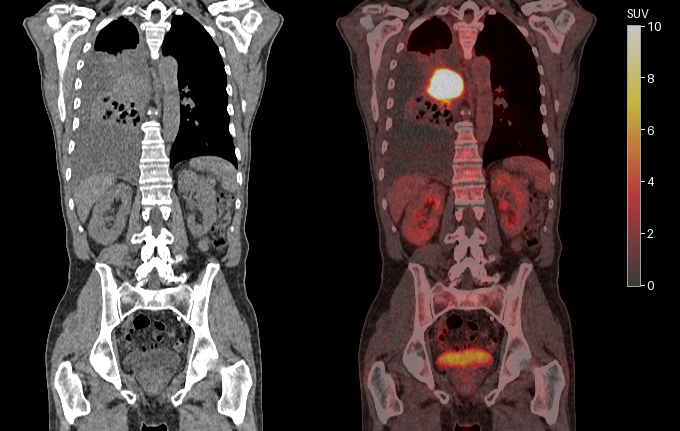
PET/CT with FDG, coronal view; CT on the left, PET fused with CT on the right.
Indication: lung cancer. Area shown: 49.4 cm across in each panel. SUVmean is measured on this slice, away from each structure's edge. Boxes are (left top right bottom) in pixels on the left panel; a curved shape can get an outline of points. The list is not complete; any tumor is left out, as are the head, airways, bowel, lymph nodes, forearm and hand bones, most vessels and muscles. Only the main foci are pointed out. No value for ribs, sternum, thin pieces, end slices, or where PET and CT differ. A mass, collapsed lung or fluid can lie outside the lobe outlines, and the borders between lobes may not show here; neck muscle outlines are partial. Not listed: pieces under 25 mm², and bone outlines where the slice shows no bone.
The plane lies in the back part of the trunk.
[{"structure": "urinary bladder", "location": "(123 352 179 368)", "uptake": "peak SUV 6.4 in this picture"}, {"structure": "left kidney", "location": "(178 171 215 235)", "uptake": "SUVmean 2.1, above the liver"}, {"structure": "right kidney", "location": "(88 184 130 244)", "uptake": "SUVmean 2.2, above the liver"}, {"structure": "liver", "location": "(74 172 114 222)", "uptake": "SUVmean 1.6"}, {"structure": "left lower lobe", "location": "(170 81 236 166)", "uptake": "SUVmean 0.4, well below the liver"}, {"structure": "left upper lobe", "location": "(161 13 226 95)", "uptake": "SUVmean 0.3, well below the liver"}, {"structure": "right upper lobe", "location": "(94 17 137 51)", "uptake": "SUVmean 0.5, well below the liver"}, {"structure": "spleen", "location": "(189 156 236 190)", "uptake": "SUVmean 1.7, similar to the liver"}, {"structure": "aorta", "location": "(158 56 179 143)", "uptake": "SUVmean 1.4, similar to the liver"}, {"structure": "left deep back muscles", "location": "(164 0 172 3)"}, {"structure": "right deep back muscles", "location": "(134 0 147 5)"}, {"structure": "right gluteus maximus", "location": "(56 313 73 349)", "uptake": "SUVmean 0.6"}, {"structure": "left gluteus medius", "location": "(211 274 248 355)", "uptake": "SUVmean 0.7"}, {"structure": "right gluteus medius", "location": "outline 91,270 95,270 99,275 97,316 93,325 81,335 69,359 64,363 58,363 58,350 64,344 65,339 77,321 80,292", "uptake": "SUVmean 0.6"}, {"structure": "left gluteus minimus", "location": "outline 211,320 217,333 230,350 231,357 225,357 218,348 214,340 213,332 211,331", "uptake": "SUVmean 0.8"}, {"structure": "right gluteus minimus", "location": "(80 326 97 357)"}, {"structure": "left psoas", "location": "(172 193 187 256)", "uptake": "SUVmean 0.8"}, {"structure": "left iliacus", "location": "(196 277 200 282)"}, {"structure": "right psoas", "location": "(129 193 139 233)", "uptake": "SUVmean 0.8"}, {"structure": "left ilium, acetabulum and ischium", "location": "outline 209,262 219,264 219,269 212,281 207,300 207,329 217,355 209,359 205,364 207,367 205,376 192,381 190,387 185,390 181,397 179,404 173,406 171,400 173,392 186,389 186,375 192,347 194,346 195,334 189,323 192,307 194,306 194,287 202,289", "uptake": "SUVmean 1.1"}, {"structure": "right ilium and acetabulum", "location": "(89 262 120 387)", "uptake": "SUVmean 1.2"}, {"structure": "right inferior pubic (ischiopubic) ramus and ischium", "location": "(122 390 135 404)", "uptake": "SUVmean 0.9"}, {"structure": "sacrum", "location": "(115 283 193 321)", "uptake": "SUVmean 1.6"}, {"structure": "left clavicle", "location": "(208 0 234 16)", "uptake": "SUVmean 0.8"}, {"structure": "right clavicle", "location": "(69 4 94 18)", "uptake": "SUVmean 0.9"}, {"structure": "left femur", "location": "(217 360 251 424) and (203 360 215 368)", "uptake": "SUVmean 0.7"}, {"structure": "right femur", "location": "(54 362 89 423)", "uptake": "SUVmean 0.6"}, {"structure": "left humerus", "location": "(241 7 261 33)", "uptake": "SUVmean 0.5"}, {"structure": "right humerus", "location": "(46 13 60 33)", "uptake": "SUVmean 0.4"}, {"structure": "left scapula", "location": "(216 0 252 51) and (242 101 244 110)", "uptake": "SUVmean 1.1"}, {"structure": "right scapula", "location": "outline 57,4 68,6 68,14 71,19 78,19 79,17 88,19 86,31 73,39 67,52 67,59 61,77 61,93 64,107 63,121 60,119 58,106 60,71 57,65 54,34 64,25 66,19 56,12 49,14 50,7", "uptake": "SUVmean 1.0"}, {"structure": "vertebrae (parts of 13 levels)", "location": "(147 0 165 10) and outline 134,6 140,7 144,11 149,11 148,20 153,24 161,20 161,11 167,11 171,7 175,8 164,19 164,27 163,25 145,25 145,22 148,21 147,19 136,12 and (145 28 163 42) and (148 43 160 55) and (144 122 158 125) and (142 126 161 141) and (140 144 167 160) and (139 165 171 183) and (140 184 171 203) and (159 206 170 218) and (142 208 149 220) and (133 227 154 258) and (157 229 172 256) and outline 143,245 147,262 152,257 163,259 165,247 167,247 170,257 179,255 180,258 172,263 166,259 163,274 159,274 157,266 152,265 143,276 141,271 141,264 144,263 141,258 and (164 264 185 282) and (135 266 140 280)", "uptake": "SUVmean 2.1"}, {"structure": "right ribs", "location": "(124 7 134 14) and (96 19 110 31) and (140 22 143 29) and (84 45 89 51) and (77 60 83 68) and (75 79 80 89) and (74 99 79 110) and (72 118 78 130) and (68 141 73 153) and (65 169 69 181) and (70 199 72 209) and (79 227 81 231)"}, {"structure": "left ribs", "location": "(175 9 181 14) and (166 22 169 29) and (204 26 214 36) and (219 49 224 57) and (225 66 229 74) and (227 86 231 95) and (227 105 232 115) and (229 124 234 136) and (235 148 240 158) and (237 172 240 185) and (236 199 240 207)"}]
An area of increased uptake lies in the chest, right of the midline, covering (111 66 152 108); peak above SUV 10, the top of the scale.